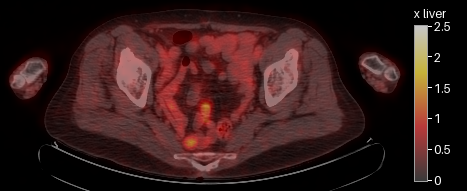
18F-FDG PET/CT, transverse slice; fused image.
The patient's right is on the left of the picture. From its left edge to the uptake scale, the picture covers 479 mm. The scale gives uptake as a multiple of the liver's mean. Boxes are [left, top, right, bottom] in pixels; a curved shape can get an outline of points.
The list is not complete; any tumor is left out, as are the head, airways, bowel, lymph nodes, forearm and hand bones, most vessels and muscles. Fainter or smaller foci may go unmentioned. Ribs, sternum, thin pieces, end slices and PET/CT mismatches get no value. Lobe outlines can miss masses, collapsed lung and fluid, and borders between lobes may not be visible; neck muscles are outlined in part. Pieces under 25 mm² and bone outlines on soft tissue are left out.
Pelvis.
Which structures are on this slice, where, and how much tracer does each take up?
| Structure | Location | Uptake |
|---|---|---|
| left external iliac or femoral artery | [255, 46, 261, 53] | - |
| right external iliac or femoral artery | [156, 45, 164, 54] | - |
| left external iliac or femoral vein | [251, 52, 258, 64] | - |
| right external iliac or femoral vein | [160, 54, 167, 68] | - |
| left gluteus maximus | outline 333,103 339,113 339,123 333,130 281,143 251,158 242,157 243,150 271,124 309,117 | mean uptake 0.2 times the liver's |
| right gluteus maximus | outline 82,95 97,109 141,124 169,152 172,160 164,161 137,145 81,126 76,121 75,110 | mean uptake 0.3 times the liver's |
| left gluteus medius | [278, 51, 333, 117] | mean uptake 0.2 times the liver's |
| right gluteus medius | [79, 51, 107, 106] | mean uptake 0.3 times the liver's |
| left gluteus minimus | outline 305,50 310,54 306,84 296,99 285,103 299,80 | - |
| right gluteus minimus | outline 107,47 113,78 126,99 114,95 102,75 101,54 | mean uptake 0.3 times the liver's |
| left iliopsoas | [258, 33, 299, 67] | mean uptake 0.3 times the liver's |
| right iliopsoas | [118, 33, 157, 67] | mean uptake 0.3 times the liver's |
| left ilium and acetabulum | [264, 49, 298, 106] | mean uptake 0.3 times the liver's |
| right ilium and acetabulum | [116, 48, 150, 106] | mean uptake 0.4 times the liver's |
| sacrum | [174, 153, 235, 170] | mean uptake 0.4 times the liver's |